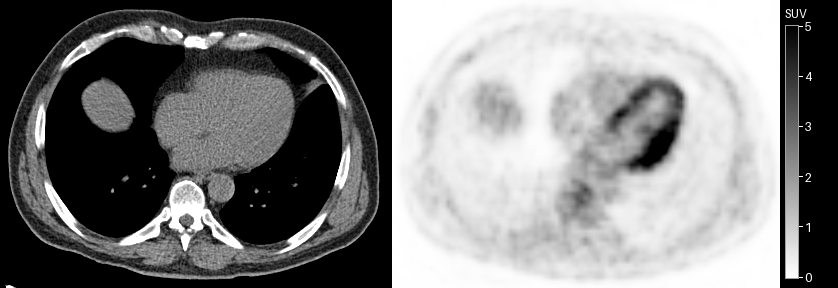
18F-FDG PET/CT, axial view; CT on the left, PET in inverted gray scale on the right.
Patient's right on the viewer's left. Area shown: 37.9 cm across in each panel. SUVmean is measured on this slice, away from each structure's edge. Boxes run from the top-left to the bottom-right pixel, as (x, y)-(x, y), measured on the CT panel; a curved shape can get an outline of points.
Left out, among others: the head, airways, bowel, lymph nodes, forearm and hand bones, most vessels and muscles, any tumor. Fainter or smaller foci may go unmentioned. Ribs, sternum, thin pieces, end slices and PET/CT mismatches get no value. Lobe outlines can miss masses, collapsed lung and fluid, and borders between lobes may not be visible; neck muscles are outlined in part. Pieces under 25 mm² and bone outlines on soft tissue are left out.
Level of the lung bases and upper abdomen.
| Structure | Location | Uptake |
|---|---|---|
| liver | (82, 81)-(132, 129) | SUVmean about 1.6 |
| left lower lobe | (221, 86)-(340, 243) | SUVmean about 0.5 |
| right lower lobe | (45, 72)-(173, 237) | SUVmean about 0.4 |
| right middle lobe | (70, 38)-(183, 125) | SUVmean about 0.2 |
| left upper lobe | (265, 49)-(315, 83) | - |
| myocardium | outline (261, 76) (273, 76) (289, 84) (295, 98) (294, 120) (283, 145) (269, 160) (242, 166) (238, 160) (258, 155) (278, 137) (287, 114) (287, 93) (270, 83) (258, 86) (247, 96) (237, 114) (219, 123) (212, 131) (208, 124) (242, 87) | SUVmean about 4.1 |
| left atrium | (174, 135)-(237, 168) | SUVmean about 1.7 |
| right atrium | (153, 92)-(206, 149) | SUVmean about 1.1 |
| left ventricle | (213, 84)-(287, 159) | SUVmean about 2.6 |
| right ventricle | (184, 69)-(260, 125) | SUVmean about 1.5 |
| aorta | (208, 173)-(233, 202) | SUVmean about 1.5 |
| left deep back muscles | (190, 237)-(232, 265) | SUVmean about 1.0 |
| right deep back muscles | (139, 235)-(180, 259) | SUVmean about 1.1 |
| vertebrae (parts of two levels) | (170, 181)-(204, 229) and (181, 233)-(190, 248) | SUVmean about 2.6 |
| right ribs | (61, 43)-(89, 68) and (36, 107)-(44, 148) and outline (47, 184) (52, 187) (72, 215) (76, 229) (83, 236) (74, 231) (57, 212) (48, 195) and outline (165, 208) (169, 210) (169, 217) (160, 224) (154, 235) (138, 242) (122, 243) (151, 223) | - |
| left ribs | outline (311, 58) (315, 58) (332, 75) (340, 87) (344, 106) (343, 103) (339, 102) (321, 70) (310, 62) and (335, 149)-(349, 188) and outline (205, 210) (208, 210) (213, 219) (240, 244) (239, 248) (214, 235) (203, 220) and outline (322, 215) (324, 216) (320, 225) (309, 237) (286, 251) (278, 252) (287, 246) (287, 241) (291, 237) | - |